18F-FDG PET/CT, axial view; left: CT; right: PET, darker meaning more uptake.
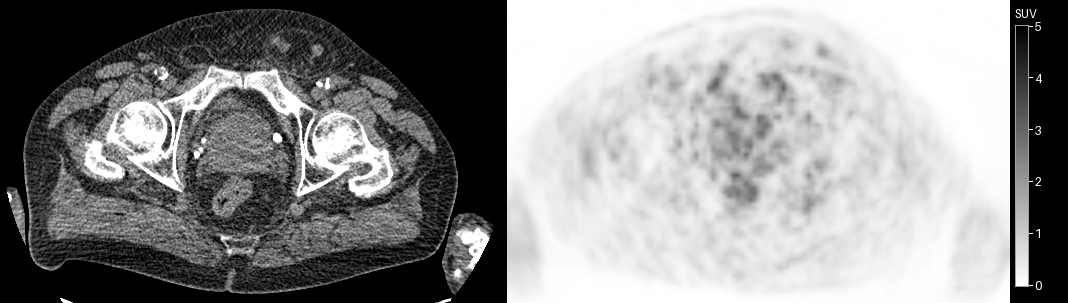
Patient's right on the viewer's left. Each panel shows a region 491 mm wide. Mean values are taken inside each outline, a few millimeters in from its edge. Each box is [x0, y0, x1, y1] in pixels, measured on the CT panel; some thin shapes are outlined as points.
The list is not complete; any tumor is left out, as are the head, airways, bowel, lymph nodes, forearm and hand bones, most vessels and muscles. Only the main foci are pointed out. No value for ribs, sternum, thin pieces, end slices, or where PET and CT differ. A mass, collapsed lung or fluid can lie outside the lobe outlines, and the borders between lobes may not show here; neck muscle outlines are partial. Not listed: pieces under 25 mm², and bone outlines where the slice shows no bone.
Pelvic level.
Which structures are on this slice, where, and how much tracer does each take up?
Urinary bladder, [215, 95, 257, 125] and [250, 155, 260, 160], peak SUV 2.8 in this picture. Left femoral artery at [324, 79, 336, 89]. Right femoral artery at [155, 67, 166, 79]. Left femoral vein at [311, 85, 327, 99]. Right femoral vein: [163, 76, 176, 87]. Left gluteus maximus, [258, 193, 417, 266], SUVmean 0.5. The right gluteus maximus is at [54, 183, 214, 264], SUVmean 0.5. Right gluteus medius: [74, 151, 83, 166]. The left iliopsoas is at [335, 88, 376, 132], SUVmean 0.6. Right iliopsoas [120, 76, 151, 95]: SUVmean 0.9. Left hip bone outline 273,69 277,70 285,89 317,110 307,133 307,145 328,159 347,165 346,171 338,177 303,195 296,195 302,177 298,121 294,115 278,111 260,91 244,86 247,73: SUVmean 1.3. Right hip bone outline 212,66 237,73 240,83 221,89 205,106 192,109 183,116 174,158 175,174 182,184 182,191 176,191 136,166 129,156 151,152 163,139 166,141 170,137 172,124 169,116 158,108 158,103 197,86: SUVmean 1.0. Coccyx or lowest sacrum at [221, 236, 249, 252]. Left femur [312, 112, 393, 195]: SUVmean 0.6. Right femur, [83, 101, 166, 179], SUVmean 0.5.